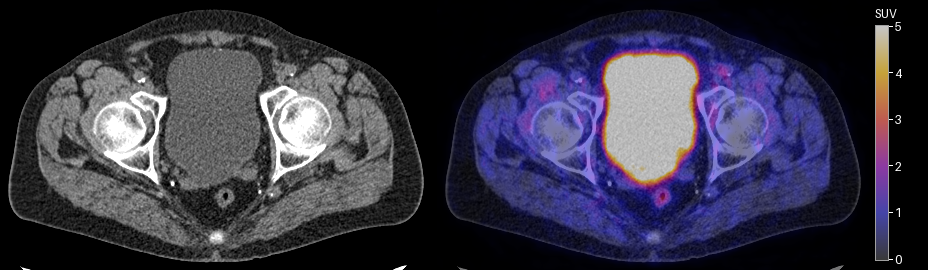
FDG PET/CT, axial slice; left: CT; right: fused PET/CT.
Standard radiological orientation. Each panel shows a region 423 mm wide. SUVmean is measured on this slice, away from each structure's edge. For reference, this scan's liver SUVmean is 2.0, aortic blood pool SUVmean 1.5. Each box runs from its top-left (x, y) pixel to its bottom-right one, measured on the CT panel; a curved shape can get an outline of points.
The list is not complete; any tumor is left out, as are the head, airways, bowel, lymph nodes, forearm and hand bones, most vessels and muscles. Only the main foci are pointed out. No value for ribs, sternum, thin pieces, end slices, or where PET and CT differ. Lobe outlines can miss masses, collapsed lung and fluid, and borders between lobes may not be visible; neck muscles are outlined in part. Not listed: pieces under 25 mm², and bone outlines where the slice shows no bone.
The slice passes through the pelvis.
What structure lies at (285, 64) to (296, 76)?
Left external iliac or femoral artery.
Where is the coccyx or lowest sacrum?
At (209, 232) to (222, 242).
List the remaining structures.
Left femur: (278, 95) to (331, 148); SUVmean 0.6
Right gluteus minimus: outline (71, 123) (74, 124) (80, 139) (90, 147) (96, 156) (80, 150) (69, 140) (66, 129)
Left hip bone around the acetabulum: outline (280, 86) (290, 87) (296, 92) (296, 99) (284, 114) (290, 136) (302, 143) (324, 146) (313, 159) (286, 171) (272, 182) (277, 149) (258, 95); SUVmean 0.9
Right external iliac or femoral artery: (134, 71) to (145, 82)
Right gluteus medius: (37, 107) to (74, 163); SUVmean 0.8
Right hip bone around the acetabulum: (106, 91) to (167, 182); SUVmean 0.9
Left external iliac or femoral vein: (275, 71) to (285, 83)
Left gluteus maximus: (245, 164) to (390, 239); SUVmean 0.6
Right femur: (92, 100) to (146, 152); SUVmean 0.7
Left gluteus minimus: (343, 107) to (354, 140)
Right external iliac or femoral vein: (143, 80) to (154, 91)
Right gluteus maximus: (48, 166) to (190, 243); SUVmean 0.7
Left gluteus medius: (345, 151) to (373, 168)
Left iliopsoas: (294, 64) to (334, 91); SUVmean 1.1
Urinary bladder: (166, 49) to (264, 184); peak above SUV 5, the top of the scale
Right iliopsoas: (94, 67) to (133, 96); SUVmean 1.1